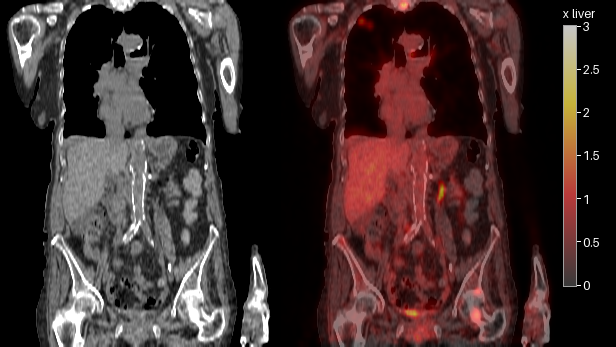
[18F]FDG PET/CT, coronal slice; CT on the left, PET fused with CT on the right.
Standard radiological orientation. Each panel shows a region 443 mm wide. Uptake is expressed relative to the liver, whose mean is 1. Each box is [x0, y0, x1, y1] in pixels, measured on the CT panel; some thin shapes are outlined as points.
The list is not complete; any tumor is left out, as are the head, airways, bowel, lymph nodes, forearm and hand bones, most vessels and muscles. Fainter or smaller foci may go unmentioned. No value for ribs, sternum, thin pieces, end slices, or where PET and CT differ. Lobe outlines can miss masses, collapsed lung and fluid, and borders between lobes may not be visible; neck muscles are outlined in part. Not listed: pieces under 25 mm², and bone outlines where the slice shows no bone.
The plane lies in the middle of the trunk.
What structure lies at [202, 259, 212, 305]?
Left gluteus minimus.
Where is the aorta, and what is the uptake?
At [130, 138, 146, 221] and [123, 38, 140, 49]; mean uptake 0.8 times the liver's.
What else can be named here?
Stomach: [147, 138, 177, 158]; mean uptake 0.6 times the liver's
Inferior vena cava: [107, 125, 124, 146] and [121, 181, 129, 199]; mean uptake 0.7 times the liver's
Left femur: [178, 297, 225, 343]; mean uptake 0.3 times the liver's
Right gluteus minimus: [56, 250, 69, 302]; mean uptake 0.3 times the liver's
Left ribs: [130, 0, 135, 5] and [163, 6, 172, 15] and [181, 22, 185, 30] and [188, 38, 192, 46] and [190, 56, 194, 62] and [194, 69, 198, 80] and [197, 91, 201, 102] and [202, 113, 205, 121] and [207, 138, 209, 146]
Right upper lobe: [64, 6, 122, 90]; mean uptake 0.2 times the liver's
Left gluteus medius: [212, 241, 225, 305]; mean uptake 0.3 times the liver's
Right humerus: [12, 16, 39, 65]; mean uptake 0.2 times the liver's
Right atrium: [97, 100, 121, 127]; mean uptake 0.8 times the liver's
Myocardium: [139, 113, 151, 124]
Vertebrae (parts of two levels): [111, 0, 118, 5] and [116, 0, 127, 8]
Right gluteus medius: [48, 259, 58, 305]; mean uptake 0.3 times the liver's
Left atrium: [112, 88, 146, 121]; mean uptake 0.8 times the liver's
Right ilium and acetabulum: outline 56,234 60,234 66,249 71,253 81,274 101,297 102,312 97,312 91,299 84,299 83,296 73,296 73,278 70,266 62,250 52,243; mean uptake 0.5 times the liver's
Right clavicle: [37, 3, 62, 15]
Right ribs: [83, 6, 89, 12] and [67, 22, 74, 30] and [61, 41, 65, 49] and [59, 59, 62, 62] and [60, 69, 63, 77] and [59, 88, 63, 96] and [62, 106, 64, 115] and [59, 128, 62, 146] and [60, 156, 63, 162]
Liver: [63, 138, 127, 224]; here 1.0 times the whole liver's mean
Left scapula: [188, 6, 212, 27] and [218, 0, 223, 2]; mean uptake 0.4 times the liver's
Left lower lobe: [150, 63, 204, 143]; mean uptake 0.1 times the liver's
Right iliac artery: outline 133,222 140,222 135,233 132,234 132,237 127,243 119,243 118,246 116,246 115,241 117,238 123,238 124,234 130,230 and [103, 266, 107, 274]
Right lower lobe: [64, 116, 104, 137]; mean uptake 0.3 times the liver's
Right iliopsoas: outline 104,250 105,265 99,275 98,287 91,287 81,269 78,268 74,256 80,259 86,269 92,269 93,272 96,272 100,256; mean uptake 0.4 times the liver's
Right femur: [53, 297, 94, 346]; mean uptake 0.3 times the liver's
Left iliac artery: [168, 266, 171, 271]
Left kidney: [165, 181, 180, 196]
Pancreas: [155, 156, 170, 171] and [117, 194, 122, 202]
Left upper lobe: [125, 3, 190, 102]; mean uptake 0.2 times the liver's
Left inferior pubic (ischiopubic) ramus: [152, 325, 159, 337]
Urinary bladder: [125, 309, 152, 318]; peak uptake 2.1 times the liver's mean
Left iliopsoas: outline 158,213 162,213 165,221 168,222 176,266 182,262 182,259 192,256 193,253 201,250 206,244 206,249 201,258 197,259 195,265 189,268 183,277 176,277 174,269 169,265 164,255 158,233; mean uptake 0.3 times the liver's
Right iliac vein: [103, 272, 108, 283]
Left common iliac artery: [141, 219, 152, 246]
Right middle lobe: [64, 84, 96, 124]; mean uptake 0.2 times the liver's
Left ilium and acetabulum: outline 210,225 216,228 218,237 215,238 201,269 199,287 203,294 203,299 193,299 192,296 189,296 188,299 182,299 179,305 176,306 175,315 171,315 171,309 183,278 196,265 198,259 202,258 204,250 209,246; mean uptake 0.5 times the liver's
Pulmonary artery: [107, 72, 124, 87] and [128, 59, 143, 71]; mean uptake 0.7 times the liver's
Right scapula: [47, 16, 55, 24] and [23, 13, 26, 15]
Left iliac vein: [168, 272, 173, 280]
Left humerus: [221, 56, 234, 93]; mean uptake 0.4 times the liver's
Portal and splenic vein: [107, 172, 116, 177]
Right inferior pubic (ischiopubic) ramus: [115, 325, 121, 337]
Increased uptake in or close to the urinary bladder lies at [132, 313, 134, 315]; peak uptake 2.1 times the liver's mean. On PET there is increased uptake at [160, 188, 161, 196], in or next to the left kidney (peak uptake 2.1 times the liver's mean).